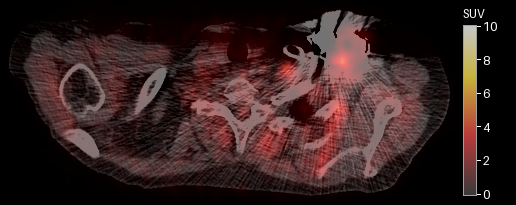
[18F]FDG PET/CT, axial slice; PET fused with CT.
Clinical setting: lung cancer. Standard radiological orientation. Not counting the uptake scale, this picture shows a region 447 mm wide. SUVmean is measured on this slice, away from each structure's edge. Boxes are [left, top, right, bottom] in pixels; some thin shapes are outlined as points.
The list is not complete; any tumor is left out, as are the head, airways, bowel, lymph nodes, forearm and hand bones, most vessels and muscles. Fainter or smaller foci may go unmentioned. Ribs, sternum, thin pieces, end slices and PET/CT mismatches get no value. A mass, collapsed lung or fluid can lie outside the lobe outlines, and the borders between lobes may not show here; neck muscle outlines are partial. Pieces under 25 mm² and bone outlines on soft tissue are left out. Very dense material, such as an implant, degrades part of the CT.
Lower neck and top of the chest.
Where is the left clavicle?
At [283, 45, 305, 55].
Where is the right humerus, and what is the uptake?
At [60, 63, 104, 118]; SUVmean about 0.4.
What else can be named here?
Left deep back muscles: [248, 128, 281, 164]; SUVmean about 2.1
Right clavicle: outline 159,69 165,71 158,89 150,101 132,115 133,104 143,86; SUVmean about 0.4
Right thyroid lobe: [215, 50, 226, 64]
Left upper lobe: [291, 101, 309, 117]
Right deep back muscles: [200, 119, 232, 155]; SUVmean about 1.5
Left ribs: [271, 81, 310, 105] and [314, 101, 336, 120] and [276, 117, 298, 127] and [303, 138, 327, 149]
Vertebrae (parts of three levels): [222, 79, 256, 101] and outline 250,101 270,105 272,112 252,125 242,152 237,151 236,133 226,117 197,114 197,108 205,102 218,102 242,122 251,115 254,104 and [270, 121, 281, 132]; SUVmean about 1.3
Left scapula: outline 388,93 399,97 401,111 387,121 372,156 371,164 376,172 373,175 364,173 366,157 363,151 357,151 343,156 318,175 319,168 342,150 365,144 374,106 382,95; SUVmean about 0.9
Right rib: [193, 101, 206, 109]
Right scapula: [64, 128, 97, 156]; SUVmean about 0.6
There is a focus of increased uptake in the lower neck, left of the midline (peak SUV 4.4 in this picture), at [336, 55, 346, 65]. Focal uptake in the lower neck, left of the midline, at [282, 65, 290, 74]: peak SUV 4.4 in this picture. There is a focus of increased uptake in the lower neck, left of the midline, next to a left rib (peak SUV 4.3 in this picture), at [329, 104, 343, 132].